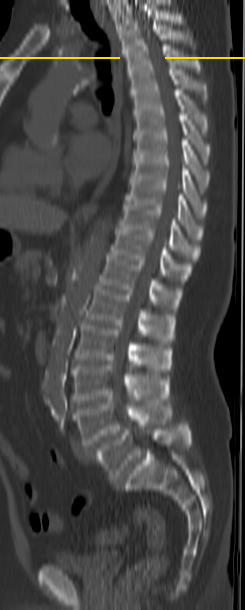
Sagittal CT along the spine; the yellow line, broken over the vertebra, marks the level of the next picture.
The line crosses the T3 vertebral body.
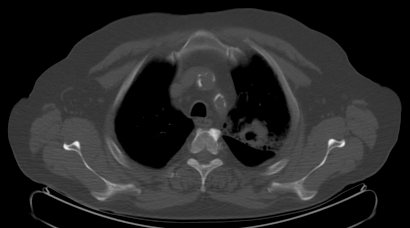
CT, axial slice, bone window.
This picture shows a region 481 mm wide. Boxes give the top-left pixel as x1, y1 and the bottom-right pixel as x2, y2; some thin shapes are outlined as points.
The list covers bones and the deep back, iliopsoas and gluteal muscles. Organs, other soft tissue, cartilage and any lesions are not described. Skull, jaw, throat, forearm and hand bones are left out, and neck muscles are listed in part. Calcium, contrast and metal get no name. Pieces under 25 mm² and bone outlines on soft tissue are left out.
The T3 vertebra is at x1=191 y1=129 x2=217 y2=154 and outline 190,159 203,165 215,159 222,163 206,174 203,190 201,189 202,178 200,173 187,163. Left 2nd rib: outline 254,46 263,50 280,70 296,102 298,117 294,114 277,74. Left 3rd rib: x1=264 y1=160 x2=285 y2=174. The right 2nd rib is at outline 141,59 143,61 135,72 121,100 114,106 115,100 126,81 125,78. The right 3rd rib is at x1=108 y1=141 x2=127 y2=166. The sternum is at x1=176 y1=32 x2=230 y2=57. Left scapula: outline 330,138 343,140 344,145 331,149 325,161 305,179 306,187 315,191 313,196 303,199 292,188 270,188 272,182 283,183 299,179 317,166 326,153. The right scapula is at outline 76,140 80,143 84,160 99,175 114,182 134,183 139,189 117,190 102,200 95,197 92,193 102,190 104,182 84,164 76,151 63,147 64,143 69,144. Left deep back muscles at x1=208 y1=169 x2=236 y2=190. Right deep back muscles at x1=170 y1=169 x2=199 y2=192.